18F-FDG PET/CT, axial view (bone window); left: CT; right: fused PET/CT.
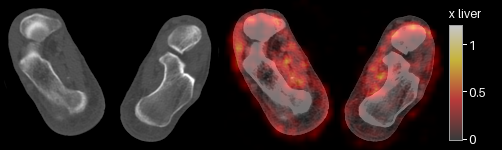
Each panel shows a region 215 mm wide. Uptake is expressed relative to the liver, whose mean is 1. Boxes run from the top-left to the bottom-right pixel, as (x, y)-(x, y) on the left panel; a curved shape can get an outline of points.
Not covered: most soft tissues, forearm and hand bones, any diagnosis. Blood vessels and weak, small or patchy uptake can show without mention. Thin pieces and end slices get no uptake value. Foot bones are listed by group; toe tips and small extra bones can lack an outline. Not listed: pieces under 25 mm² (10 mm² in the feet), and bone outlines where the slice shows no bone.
The slice passes through the ankles or feet.
Outlined structures:
Left tarsal bones: (135, 25)-(200, 126); mean uptake 0.1 times the liver's
Right tarsal bones: (19, 13)-(86, 114); mean uptake 0.1 times the liver's